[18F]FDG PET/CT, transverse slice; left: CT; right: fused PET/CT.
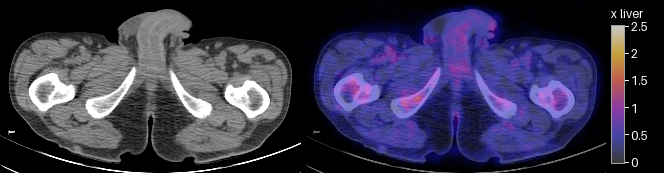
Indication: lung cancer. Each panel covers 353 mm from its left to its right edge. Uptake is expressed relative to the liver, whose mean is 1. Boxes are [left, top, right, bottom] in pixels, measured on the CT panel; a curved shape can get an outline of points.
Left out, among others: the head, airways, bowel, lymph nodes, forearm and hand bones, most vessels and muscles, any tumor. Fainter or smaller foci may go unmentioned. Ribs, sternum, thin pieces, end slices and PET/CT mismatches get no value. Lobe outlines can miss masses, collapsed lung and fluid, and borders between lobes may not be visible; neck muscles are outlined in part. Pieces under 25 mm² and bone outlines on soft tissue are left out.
Pelvis.
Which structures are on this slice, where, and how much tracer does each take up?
[{"structure": "left gluteus maximus", "location": "[179, 125, 246, 150]", "uptake": "mean uptake 0.4 times the liver's"}, {"structure": "right gluteus maximus", "location": "[50, 124, 119, 146]", "uptake": "mean uptake 0.5 times the liver's"}, {"structure": "left inferior pubic (ischiopubic) ramus and ischium", "location": "outline 170,71 189,95 209,104 208,114 197,117 186,108 172,84", "uptake": "mean uptake 0.7 times the liver's"}, {"structure": "right inferior pubic (ischiopubic) ramus and ischium", "location": "outline 133,68 133,79 116,105 106,115 93,117 86,108 87,101 112,93", "uptake": "mean uptake 0.8 times the liver's"}, {"structure": "left femur", "location": "[225, 80, 269, 117]", "uptake": "mean uptake 0.7 times the liver's"}, {"structure": "right femur", "location": "[29, 73, 74, 110]", "uptake": "mean uptake 0.8 times the liver's"}]